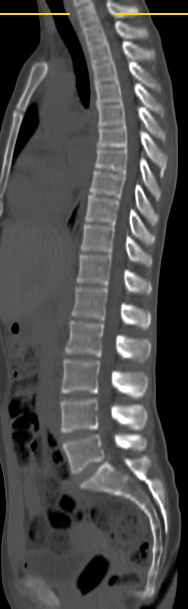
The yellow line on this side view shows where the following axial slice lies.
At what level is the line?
The slice is at T1.
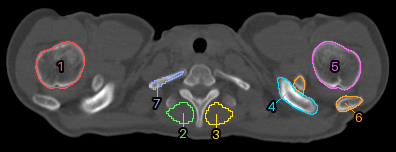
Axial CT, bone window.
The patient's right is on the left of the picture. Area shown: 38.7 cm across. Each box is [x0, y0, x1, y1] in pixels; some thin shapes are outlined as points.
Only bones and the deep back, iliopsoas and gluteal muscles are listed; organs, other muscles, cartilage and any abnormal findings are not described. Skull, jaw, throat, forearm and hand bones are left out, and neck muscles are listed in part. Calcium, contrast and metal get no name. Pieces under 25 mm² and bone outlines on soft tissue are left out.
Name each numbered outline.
1: right humerus
2: right deep back muscles
3: left deep back muscles
4: left clavicle
5: left humerus
6: left scapula
7: right 1st rib
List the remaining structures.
T1 vertebra: [183, 65, 215, 86] and outline 182,88 194,97 204,97 209,91 218,90 218,95 211,99 202,111 201,126 196,124 197,113 194,105 180,95 179,90
Part of T2: [223, 96, 235, 106] and [166, 96, 175, 106]
Left 1st rib: [222, 74, 248, 89]
Right clavicle: [79, 82, 116, 114]
Right scapula: [33, 94, 59, 110] and [92, 76, 103, 94]